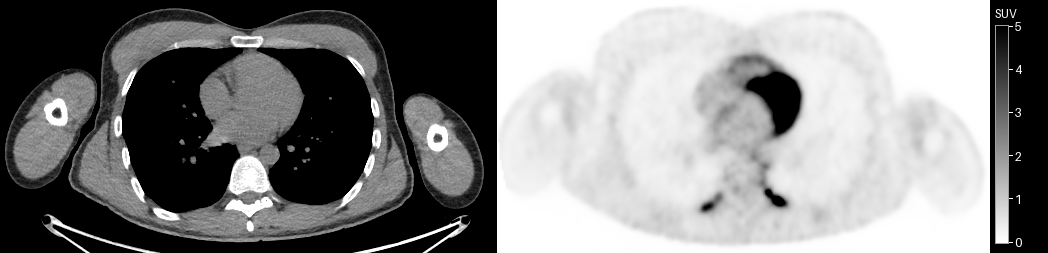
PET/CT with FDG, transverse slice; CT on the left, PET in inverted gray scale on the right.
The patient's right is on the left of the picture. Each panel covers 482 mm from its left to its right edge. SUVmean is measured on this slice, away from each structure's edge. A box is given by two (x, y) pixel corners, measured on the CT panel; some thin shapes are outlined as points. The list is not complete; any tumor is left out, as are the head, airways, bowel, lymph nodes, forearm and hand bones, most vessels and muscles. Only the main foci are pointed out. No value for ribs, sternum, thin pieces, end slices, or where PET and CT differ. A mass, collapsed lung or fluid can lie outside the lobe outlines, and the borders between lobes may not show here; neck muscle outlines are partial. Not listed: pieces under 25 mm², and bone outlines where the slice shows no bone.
Thoracic level.
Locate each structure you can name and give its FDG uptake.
Left lower lobe (269, 113)-(373, 203): SUVmean 0.4. Right lower lobe, (124, 125)-(237, 212), SUVmean 0.5. The right middle lobe is at (123, 52)-(239, 137), SUVmean 0.3. Left upper lobe (261, 48)-(371, 124): SUVmean 0.3. Right upper lobe at outline (178, 48) (239, 48) (239, 51) (192, 58) (132, 83) (147, 62). Myocardium (257, 76)-(303, 123): above SUV 5, the top of the scale. Left atrium, (215, 110)-(276, 146), SUVmean 1.4. The right atrium is at (198, 73)-(230, 118), SUVmean 1.4. Left ventricle (251, 90)-(284, 115): SUVmean 2.1. The right ventricle is at (232, 54)-(286, 86), SUVmean 2.9. The aorta is at (260, 144)-(279, 164) and (238, 98)-(242, 106), SUVmean 1.4. The left deep back muscles are at (254, 210)-(310, 229), SUVmean 0.8. The right deep back muscles are at (201, 212)-(244, 231), SUVmean 0.8. Left humerus, (427, 124)-(447, 150), SUVmean 0.3. Right humerus, (44, 98)-(67, 125), SUVmean 0.3. Sternum at (231, 36)-(262, 46). The vertebrae (parts of two levels) are at (230, 157)-(267, 194) and (226, 200)-(271, 215) and (248, 221)-(252, 230), SUVmean 1.3. Right ribs: (122, 72)-(134, 95) and (115, 118)-(120, 136) and (123, 149)-(129, 168) and (132, 179)-(143, 201) and (154, 210)-(178, 219). The left ribs are at (349, 58)-(364, 76) and (371, 101)-(378, 117) and (372, 131)-(380, 147) and (364, 157)-(373, 176) and (337, 184)-(360, 208).
Focal uptake in the chest, left of the midline, next to the left lower lobe and the spine, at (267, 187)-(290, 207): peak above SUV 5, the top of the scale. There is a focus of increased uptake in the chest, right of the midline, next to the right lower lobe (peak above SUV 5, the top of the scale), at (204, 195)-(223, 211).